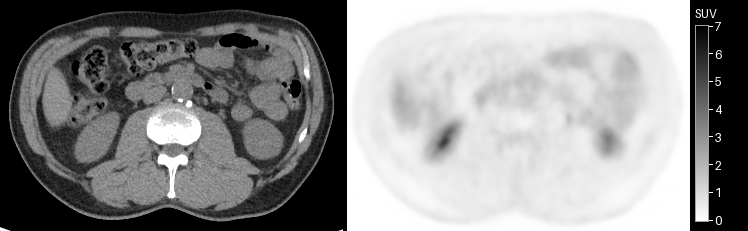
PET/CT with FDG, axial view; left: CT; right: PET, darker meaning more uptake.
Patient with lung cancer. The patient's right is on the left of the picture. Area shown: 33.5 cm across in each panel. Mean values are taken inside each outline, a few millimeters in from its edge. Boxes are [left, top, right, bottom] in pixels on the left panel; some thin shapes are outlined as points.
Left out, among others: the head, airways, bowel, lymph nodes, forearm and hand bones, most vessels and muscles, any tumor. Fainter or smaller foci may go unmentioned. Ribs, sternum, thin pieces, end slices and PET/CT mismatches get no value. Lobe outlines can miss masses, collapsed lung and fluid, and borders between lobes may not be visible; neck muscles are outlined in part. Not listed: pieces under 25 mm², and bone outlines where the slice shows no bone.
Abdomen.
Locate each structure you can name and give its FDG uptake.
Structures:
- Left kidney: [243, 118, 284, 159]
- Right kidney: [74, 112, 119, 162]; SUVmean about 2.9, above the liver
- Liver: [41, 68, 73, 127]; SUVmean about 1.8
- Aorta: [171, 81, 193, 99]; SUVmean about 1.4, below the liver
- Inferior vena cava: [143, 86, 165, 102]
- Left deep back muscles: [177, 164, 249, 205]; SUVmean about 0.6
- Right deep back muscles: [94, 165, 166, 203]; SUVmean about 0.6
- Left psoas: [200, 113, 231, 155]; SUVmean about 0.7
- Right psoas: [117, 112, 146, 157]; SUVmean about 0.7
- Vertebra: [148, 117, 199, 145] and outline 160,155 169,158 184,155 187,159 185,163 176,166 172,197 168,195 170,190 169,169 165,164 159,163; SUVmean about 1.0
- Left rib: [299, 130, 306, 141]
On PET there is increased uptake at [91, 129, 104, 148], in or next to the right kidney (peak SUV 5.4 in this picture).